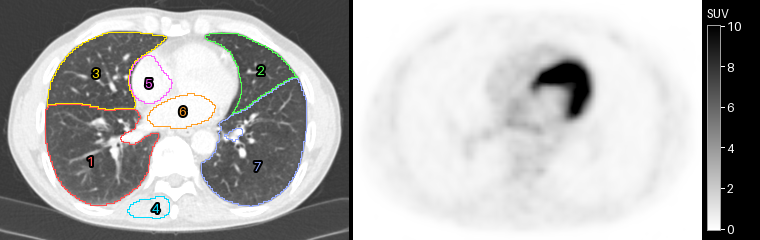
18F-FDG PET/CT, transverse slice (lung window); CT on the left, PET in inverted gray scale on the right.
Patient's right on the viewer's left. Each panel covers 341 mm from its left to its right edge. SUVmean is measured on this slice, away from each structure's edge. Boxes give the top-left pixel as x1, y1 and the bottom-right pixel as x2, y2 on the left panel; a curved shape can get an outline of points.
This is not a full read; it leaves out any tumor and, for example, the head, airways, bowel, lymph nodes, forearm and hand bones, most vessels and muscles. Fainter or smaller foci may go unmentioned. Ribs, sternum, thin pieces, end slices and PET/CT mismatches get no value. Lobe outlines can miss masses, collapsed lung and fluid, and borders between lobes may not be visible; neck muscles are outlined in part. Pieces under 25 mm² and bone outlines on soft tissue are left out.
The slice passes through the chest.
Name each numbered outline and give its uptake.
1: lower lobe of the right lung, mean SUV 0.5
2: upper lobe of the left lung, mean SUV 0.4
3: middle lobe of the right lung, mean SUV 0.4
4: right paraspinal muscles, mean SUV 0.9
5: right atrium, mean SUV 1.6
6: left atrium, mean SUV 2.2
7: lower lobe of the left lung, mean SUV 0.4
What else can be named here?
Heart muscle: outline 215,62 228,65 238,78 238,92 228,108 222,109 216,104 227,89 223,77 182,78 192,70; above the display maximum of SUV 10
Left ventricle: x1=179 y1=78 x2=226 y2=104; mean SUV 5.9
Right ventricle: x1=156 y1=42 x2=220 y2=80; mean SUV 2.1
Aorta: x1=192 y1=130 x2=215 y2=154; mean SUV 1.5
Left paraspinal muscles: x1=181 y1=196 x2=223 y2=218; mean SUV 0.8
Sternum: x1=163 y1=19 x2=188 y2=35
Vertebrae (parts of two levels): x1=153 y1=137 x2=193 y2=177 and x1=154 y1=184 x2=195 y2=200 and x1=171 y1=206 x2=176 y2=217; mean SUV 1.7
Right ribs: x1=76 y1=24 x2=101 y2=43 and x1=44 y1=59 x2=57 y2=83 and x1=36 y1=105 x2=44 y2=132 and x1=42 y1=155 x2=55 y2=186 and x1=146 y1=171 x2=155 y2=186 and x1=78 y1=204 x2=112 y2=214
Left ribs: x1=252 y1=29 x2=278 y2=51 and x1=301 y1=76 x2=312 y2=103 and x1=306 y1=124 x2=314 y2=149 and x1=290 y1=164 x2=306 y2=192 and x1=194 y1=171 x2=197 y2=181 and x1=230 y1=207 x2=265 y2=215